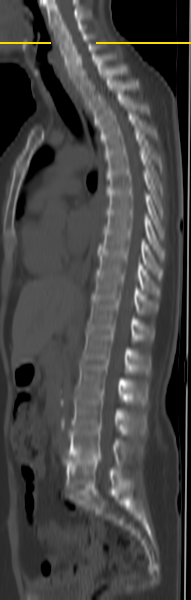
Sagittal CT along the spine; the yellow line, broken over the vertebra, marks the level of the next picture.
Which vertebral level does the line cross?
Level: C4.
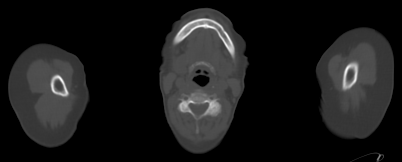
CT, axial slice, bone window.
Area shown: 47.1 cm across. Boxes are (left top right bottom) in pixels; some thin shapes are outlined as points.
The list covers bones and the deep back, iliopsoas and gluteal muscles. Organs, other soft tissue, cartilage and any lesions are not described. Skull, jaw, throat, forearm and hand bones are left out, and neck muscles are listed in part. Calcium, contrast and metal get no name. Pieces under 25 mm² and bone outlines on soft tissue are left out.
| Structure | Location |
|---|---|
| C4 vertebra | (179 93 220 113) |
| part of C5 | (192 111 216 119) |
| left humerus | (342 61 358 89) |
| right humerus | (50 74 68 97) |